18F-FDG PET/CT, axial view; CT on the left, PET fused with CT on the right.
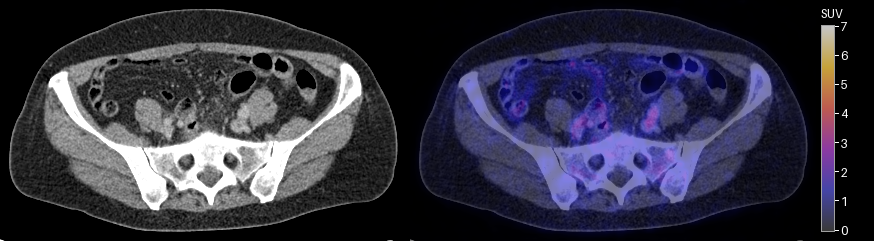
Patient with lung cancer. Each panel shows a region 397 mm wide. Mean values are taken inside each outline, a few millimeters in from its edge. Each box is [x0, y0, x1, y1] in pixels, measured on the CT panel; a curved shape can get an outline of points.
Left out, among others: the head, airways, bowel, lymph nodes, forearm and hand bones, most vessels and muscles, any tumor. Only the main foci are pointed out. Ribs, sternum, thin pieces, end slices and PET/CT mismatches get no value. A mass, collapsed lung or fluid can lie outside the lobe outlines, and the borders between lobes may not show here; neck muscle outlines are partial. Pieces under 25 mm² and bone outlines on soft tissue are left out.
The slice passes through the pelvis.
Anatomy and uptake:
- Left iliac artery: [240, 103, 247, 117]
- Right iliac artery: [163, 118, 171, 123]
- Left iliac vein: [231, 120, 248, 131]
- Right iliac vein: [158, 123, 171, 134]
- Left deep back muscles: [217, 189, 250, 208]; SUVmean about 0.6
- Right deep back muscles: [169, 192, 205, 211]; SUVmean about 0.7
- Left gluteus maximus: [281, 158, 331, 193]; SUVmean about 0.5
- Right gluteus maximus: [67, 161, 140, 205]; SUVmean about 0.5
- Left gluteus medius: outline 355,100 359,106 347,140 337,148 289,168 294,150; SUVmean about 0.6
- Right gluteus medius: outline 49,110 54,110 69,126 122,158 130,174 121,174 60,151 44,129 44,115; SUVmean about 0.6
- Left psoas: [248, 90, 276, 122]; SUVmean about 0.7
- Left iliacus: outline 335,87 336,99 310,126 285,139 277,136 278,129 291,118 316,117 331,99; SUVmean about 0.7
- Right psoas: [135, 100, 162, 128]; SUVmean about 0.6
- Right iliacus: outline 81,109 98,126 119,124 142,137 142,142 131,145 106,136 84,117; SUVmean about 0.6
- Left ilium: outline 343,61 356,72 360,93 339,113 294,144 273,197 261,202 251,191 255,174 271,159 275,141 280,143 299,137 334,106 340,93 340,63; SUVmean about 1.2
- Right ilium: outline 61,70 66,70 71,96 87,123 115,143 143,150 145,147 143,154 148,166 163,178 167,191 167,197 157,210 141,196 128,161 69,116 54,87 49,85 51,78; SUVmean about 1.1
- Sacrum: [146, 132, 271, 203]; SUVmean about 1.5